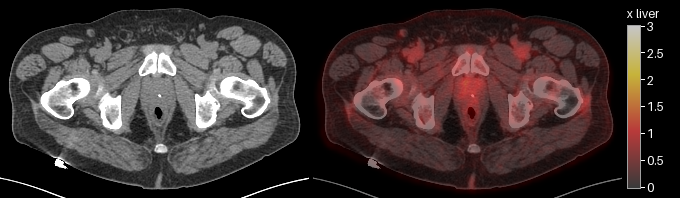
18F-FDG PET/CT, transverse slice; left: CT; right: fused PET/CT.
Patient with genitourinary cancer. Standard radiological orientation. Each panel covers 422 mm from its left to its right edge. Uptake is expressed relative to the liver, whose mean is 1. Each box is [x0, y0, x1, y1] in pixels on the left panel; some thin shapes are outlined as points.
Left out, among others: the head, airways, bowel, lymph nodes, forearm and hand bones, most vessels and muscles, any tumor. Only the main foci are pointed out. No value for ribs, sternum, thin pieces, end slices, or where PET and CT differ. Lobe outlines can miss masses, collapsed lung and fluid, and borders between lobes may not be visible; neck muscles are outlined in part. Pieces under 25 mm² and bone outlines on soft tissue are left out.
The slice passes through the pelvis.
Left gluteus maximus [175, 113, 276, 171]: mean uptake 0.2 times the liver's. Right gluteus maximus, [42, 119, 143, 169], mean uptake 0.2 times the liver's. Left iliopsoas, [220, 56, 241, 72], mean uptake 0.3 times the liver's. Right iliopsoas, [68, 58, 89, 74], mean uptake 0.3 times the liver's. Left ischium [195, 92, 219, 128]: mean uptake 0.4 times the liver's. Left pubic body, [158, 53, 175, 75], mean uptake 0.7 times the liver's. Right ischium, [99, 96, 121, 130], mean uptake 0.5 times the liver's. Right hip bone [139, 52, 156, 76]: mean uptake 0.6 times the liver's. Coccyx or lowest sacrum at [155, 144, 166, 152]. Left femur [210, 76, 269, 117]: mean uptake 0.3 times the liver's. Right femur [41, 77, 89, 118]: mean uptake 0.3 times the liver's.